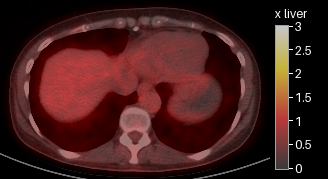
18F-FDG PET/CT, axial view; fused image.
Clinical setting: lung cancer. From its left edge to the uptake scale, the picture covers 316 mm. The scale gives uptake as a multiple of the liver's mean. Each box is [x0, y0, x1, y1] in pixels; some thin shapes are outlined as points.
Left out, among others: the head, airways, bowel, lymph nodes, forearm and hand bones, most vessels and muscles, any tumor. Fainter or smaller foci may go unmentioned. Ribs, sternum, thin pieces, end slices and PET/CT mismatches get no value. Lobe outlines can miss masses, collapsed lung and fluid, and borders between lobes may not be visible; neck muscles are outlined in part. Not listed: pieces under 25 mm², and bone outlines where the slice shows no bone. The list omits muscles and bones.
Level of the lung bases and upper abdomen.
Anatomy and uptake:
- Liver: [43, 49, 117, 116]; mean uptake on this slice 0.9 times the whole liver's mean
- Left lower lobe: outline 212,35 229,47 226,59 232,64 239,64 240,88 235,115 229,127 212,145 193,152 177,150 158,137 151,120 162,107 157,85 162,83 170,88 166,111 182,126 188,128 211,120 221,109 224,100 221,79 205,68 210,56 208,38; mean uptake 0.3 times the liver's
- Right lower lobe: outline 45,48 54,51 44,58 40,67 36,98 44,113 59,124 70,125 85,120 110,93 123,97 136,94 134,102 122,107 115,132 107,141 88,150 67,150 41,132 31,111 30,82 32,66; mean uptake 0.4 times the liver's
- Right middle lobe: [46, 29, 126, 52]; mean uptake 0.3 times the liver's
- Left upper lobe: [227, 51, 239, 63] and [203, 33, 211, 38]
- Stomach: [174, 83, 220, 118]
- Myocardium: [163, 35, 208, 77]
- Left ventricle: [186, 40, 202, 60]
- Right ventricle: [131, 31, 188, 70]; mean uptake 0.6 times the liver's
- Aorta: [140, 90, 161, 113]; mean uptake 0.8 times the liver's
- Inferior vena cava: [110, 73, 136, 95]; mean uptake 0.7 times the liver's